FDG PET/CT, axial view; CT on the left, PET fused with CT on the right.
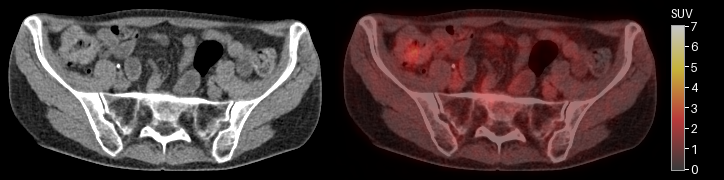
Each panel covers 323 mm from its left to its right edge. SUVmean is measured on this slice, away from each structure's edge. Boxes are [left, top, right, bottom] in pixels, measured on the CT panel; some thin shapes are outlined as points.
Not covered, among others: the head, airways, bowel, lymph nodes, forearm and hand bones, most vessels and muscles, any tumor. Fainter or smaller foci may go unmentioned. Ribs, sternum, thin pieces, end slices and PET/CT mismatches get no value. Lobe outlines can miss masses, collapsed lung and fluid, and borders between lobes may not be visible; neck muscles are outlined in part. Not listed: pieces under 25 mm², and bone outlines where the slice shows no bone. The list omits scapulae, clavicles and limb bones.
Pelvic level.
[{"structure": "right iliac artery", "location": "[117, 69, 122, 76]"}, {"structure": "left iliac vein", "location": "[208, 84, 222, 97]"}, {"structure": "right iliac vein", "location": "[115, 77, 125, 88]"}, {"structure": "left deep back muscles", "location": "[169, 143, 207, 162]", "uptake": "SUVmean 0.8"}, {"structure": "right deep back muscles", "location": "[126, 138, 159, 160]", "uptake": "SUVmean 0.9"}, {"structure": "left gluteus maximus", "location": "[240, 126, 273, 151]", "uptake": "SUVmean 0.7"}, {"structure": "right gluteus maximus", "location": "outline 48,108 87,129 96,148 81,144 54,127 44,114", "uptake": "SUVmean 0.7"}, {"structure": "left gluteus medius", "location": "outline 306,52 313,57 316,71 302,96 290,110 243,136 246,121 258,104 297,73", "uptake": "SUVmean 0.8"}, {"structure": "right gluteus medius", "location": "outline 20,51 25,52 41,72 79,104 85,112 87,124 81,124 38,96 18,63", "uptake": "SUVmean 0.9"}, {"structure": "right gluteus minimus", "location": "[28, 35, 36, 60]"}, {"structure": "left iliopsoas", "location": "outline 285,44 287,67 259,93 237,97 215,80 215,69 221,61 230,61 236,76 245,83 265,77 277,67", "uptake": "SUVmean 0.9"}, {"structure": "right iliopsoas", "location": "outline 46,46 68,71 90,77 97,61 107,60 116,68 116,77 100,90 75,87 52,67 46,56", "uptake": "SUVmean 1.1"}, {"structure": "left hip bone", "location": "outline 293,22 303,23 306,28 298,39 294,69 252,108 241,125 231,158 216,161 212,153 213,143 221,131 230,127 233,105 257,99 287,69 290,25", "uptake": "SUVmean 0.9"}, {"structure": "right hip bone", "location": "outline 29,16 39,17 43,53 52,69 75,90 100,94 102,116 111,123 122,145 114,156 109,155 96,139 80,100 44,69 32,33 24,24 24,19", "uptake": "SUVmean 0.9"}, {"structure": "sacrum", "location": "[101, 93, 231, 151]", "uptake": "SUVmean 1.1"}]